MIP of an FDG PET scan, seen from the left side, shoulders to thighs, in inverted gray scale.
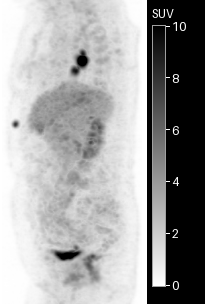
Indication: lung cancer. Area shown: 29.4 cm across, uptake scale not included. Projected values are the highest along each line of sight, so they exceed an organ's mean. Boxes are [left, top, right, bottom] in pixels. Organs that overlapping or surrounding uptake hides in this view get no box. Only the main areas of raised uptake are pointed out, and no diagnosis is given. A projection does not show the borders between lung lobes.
| Structure | Location | Uptake |
|---|---|---|
| liver | [24, 78, 113, 163] | projected value about SUV 3.6 |
| urinary bladder | [45, 245, 82, 264] | peak above SUV 10, the top of the scale |
| kidney region | [74, 111, 106, 162] | peak SUV 7.2 in this picture |
A focus of increased uptake lies at the level of the chest, at [69, 53, 89, 76]; peak above SUV 10, the top of the scale. There is a focus of increased uptake at the level of the chest (peak SUV 9.0 in this picture), at [78, 48, 86, 55].
Further areas of uptake project over the abdomen or pelvis at [82, 254, 97, 276], [70, 273, 77, 280] and [12, 120, 18, 127]; brightest of these: peak SUV 8.1 in this picture.